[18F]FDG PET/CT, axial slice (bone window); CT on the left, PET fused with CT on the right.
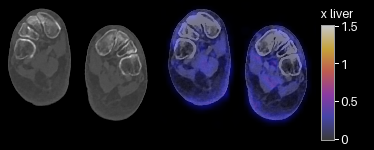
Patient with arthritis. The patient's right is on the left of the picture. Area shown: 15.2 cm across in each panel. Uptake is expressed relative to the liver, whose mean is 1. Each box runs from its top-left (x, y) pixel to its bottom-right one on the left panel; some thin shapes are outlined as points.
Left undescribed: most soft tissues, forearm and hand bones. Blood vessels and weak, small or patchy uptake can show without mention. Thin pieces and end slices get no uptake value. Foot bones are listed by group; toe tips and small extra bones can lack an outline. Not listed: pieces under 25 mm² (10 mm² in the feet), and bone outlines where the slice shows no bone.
The slice passes through the ankles or feet.
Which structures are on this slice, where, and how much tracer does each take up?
The left tarsal bones are at (96, 30) to (141, 76), mean uptake 0.1 times the liver's. Right tarsal bones, (15, 11) to (60, 58), mean uptake 0.1 times the liver's.